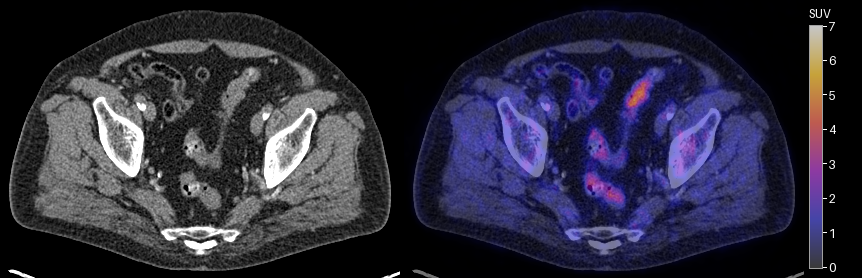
PET/CT with FDG, transverse slice; CT on the left, PET fused with CT on the right.
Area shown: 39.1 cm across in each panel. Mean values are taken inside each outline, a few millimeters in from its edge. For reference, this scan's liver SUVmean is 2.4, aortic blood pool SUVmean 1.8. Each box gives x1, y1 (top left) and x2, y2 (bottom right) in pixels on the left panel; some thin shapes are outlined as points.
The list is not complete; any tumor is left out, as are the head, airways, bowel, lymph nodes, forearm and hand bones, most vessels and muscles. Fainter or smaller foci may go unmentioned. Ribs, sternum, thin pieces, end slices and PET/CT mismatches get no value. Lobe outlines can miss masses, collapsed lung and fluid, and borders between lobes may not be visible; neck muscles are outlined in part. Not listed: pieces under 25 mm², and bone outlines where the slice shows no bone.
Pelvis.
| Structure | Location | Uptake |
|---|---|---|
| left external iliac artery | x1=262 y1=102 x2=273 y2=118 | - |
| right external iliac artery | x1=134 y1=93 x2=145 y2=108 | - |
| left external iliac vein | x1=251 y1=112 x2=264 y2=134 | - |
| right external iliac vein | x1=143 y1=102 x2=156 y2=120 | - |
| left gluteus maximus | x1=240 y1=193 x2=358 y2=248 | SUVmean about 0.7 |
| right gluteus maximus | outline 46,169 69,186 141,213 159,233 159,242 149,248 122,232 49,214 38,203 | SUVmean about 0.7 |
| left gluteus medius | x1=280 y1=124 x2=356 y2=203 | SUVmean about 1.0 |
| right gluteus medius | x1=48 y1=112 x2=91 y2=183 | SUVmean about 1.1 |
| left gluteus minimus | outline 326,116 336,121 327,155 302,177 292,180 292,173 314,148 317,130 | SUVmean about 1.1 |
| right gluteus minimus | outline 77,102 87,109 91,134 113,168 98,165 81,146 72,120 72,106 | SUVmean about 1.1 |
| left iliopsoas | x1=266 y1=90 x2=325 y2=132 | SUVmean about 1.1 |
| right iliopsoas | x1=85 y1=82 x2=139 y2=121 | SUVmean about 1.1 |
| left ilium | x1=265 y1=109 x2=316 y2=188 | SUVmean about 1.7 |
| right ilium | x1=94 y1=98 x2=142 y2=175 | SUVmean about 1.4 |
| sacrum | x1=162 y1=227 x2=239 y2=252 | SUVmean about 0.6 |
There is also increased uptake at x1=225 y1=86 x2=239 y2=105 (peak SUV 5.0 in this picture), outside the named organs.